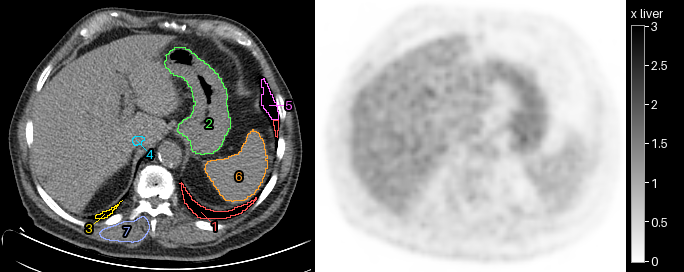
PET/CT with FDG, transverse slice; left: CT; right: PET, darker meaning more uptake.
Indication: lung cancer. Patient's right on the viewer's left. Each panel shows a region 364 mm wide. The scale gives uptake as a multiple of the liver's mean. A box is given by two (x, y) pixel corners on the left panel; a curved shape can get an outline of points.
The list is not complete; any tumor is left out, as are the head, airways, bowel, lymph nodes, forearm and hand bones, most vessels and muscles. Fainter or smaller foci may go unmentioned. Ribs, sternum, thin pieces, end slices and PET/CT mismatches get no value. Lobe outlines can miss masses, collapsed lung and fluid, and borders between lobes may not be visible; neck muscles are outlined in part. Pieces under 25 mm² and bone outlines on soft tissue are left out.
Lower chest and upper abdomen.
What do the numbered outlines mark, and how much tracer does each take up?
1: left lower lobe
2: stomach, mean uptake 1.1 times the liver's
3: right lower lobe
4: inferior vena cava
5: left upper lobe
6: spleen, mean uptake 0.8 times the liver's
7: right deep back muscles, mean uptake 0.4 times the liver's
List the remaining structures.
Liver: (33, 35)-(178, 210); here 1.0 times the whole liver's mean
Aorta: (158, 141)-(181, 167); mean uptake 0.8 times the liver's
Portal and splenic vein: (122, 91)-(133, 117)
Left deep back muscles: (158, 218)-(202, 244); mean uptake 0.4 times the liver's
Vertebrae (parts of three levels): (138, 166)-(171, 198) and (130, 204)-(172, 218) and (151, 220)-(155, 229)
Right ribs: (37, 67)-(49, 90) and (27, 121)-(31, 145) and outline (38, 187) (62, 211) (84, 225) (74, 223) (58, 214) (41, 196) and (106, 214)-(122, 223)
Left ribs: (276, 97)-(284, 119) and (277, 139)-(284, 158) and (256, 176)-(275, 205) and (195, 221)-(221, 229)